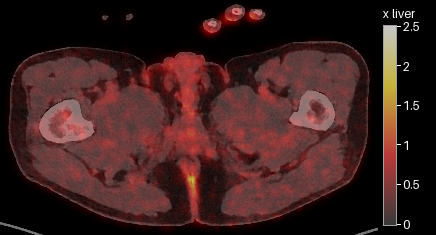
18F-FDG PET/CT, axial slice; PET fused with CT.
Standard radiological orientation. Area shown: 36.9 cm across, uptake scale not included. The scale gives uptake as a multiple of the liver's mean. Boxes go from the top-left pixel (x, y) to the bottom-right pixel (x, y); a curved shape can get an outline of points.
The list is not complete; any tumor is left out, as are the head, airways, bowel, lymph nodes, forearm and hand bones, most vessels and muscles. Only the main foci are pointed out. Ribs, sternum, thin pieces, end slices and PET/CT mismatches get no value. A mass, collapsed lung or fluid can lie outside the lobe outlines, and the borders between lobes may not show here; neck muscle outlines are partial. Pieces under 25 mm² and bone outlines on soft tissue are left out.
Level of the upper thighs, below the pelvic bones.
[{"structure": "left gluteus maximus", "location": "outline (329, 139) (339, 141) (342, 155) (339, 168) (327, 180) (277, 208) (237, 214) (227, 211) (226, 196) (235, 186) (274, 183) (290, 173) (312, 149)", "uptake": "mean uptake 0.4 times the liver's"}, {"structure": "right gluteus maximus", "location": "outline (40, 146) (56, 147) (73, 156) (98, 183) (109, 189) (128, 189) (140, 184) (154, 187) (165, 196) (165, 208) (157, 211) (118, 208) (63, 185) (38, 168) (34, 152)", "uptake": "mean uptake 0.3 times the liver's"}, {"structure": "left femur", "location": "(290, 89) to (335, 130)", "uptake": "mean uptake 0.4 times the liver's"}, {"structure": "right femur", "location": "(38, 98) to (92, 142)", "uptake": "mean uptake 0.5 times the liver's"}]